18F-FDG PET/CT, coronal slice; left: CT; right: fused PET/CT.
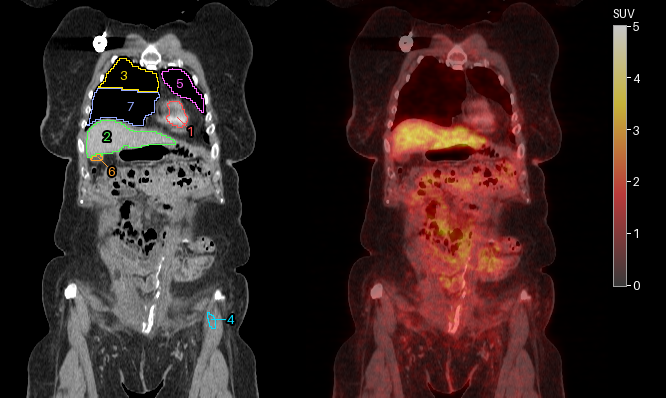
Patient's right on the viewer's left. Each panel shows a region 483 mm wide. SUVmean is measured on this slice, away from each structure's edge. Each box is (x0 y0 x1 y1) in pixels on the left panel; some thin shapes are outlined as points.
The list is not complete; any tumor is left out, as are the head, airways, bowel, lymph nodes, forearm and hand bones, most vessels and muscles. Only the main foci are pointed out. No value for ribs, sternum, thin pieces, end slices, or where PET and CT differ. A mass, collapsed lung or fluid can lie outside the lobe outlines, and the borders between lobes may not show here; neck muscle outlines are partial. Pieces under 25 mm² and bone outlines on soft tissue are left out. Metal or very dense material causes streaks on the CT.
The plane lies in the front part of the trunk.
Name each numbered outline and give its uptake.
1: right ventricle, SUVmean about 1.4, below the liver
2: liver, SUVmean about 2.9
3: right upper lobe, SUVmean about 0.6, well below the liver
4: left iliopsoas
5: left upper lobe, SUVmean about 0.6, well below the liver
6: gallbladder
7: right middle lobe, SUVmean about 0.6, well below the liver
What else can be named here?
Stomach: (117 145 196 162); SUVmean about 0.9, well below the liver
Right iliopsoas: (78 304 86 329)
Left ilium: (215 293 219 297)
Right ilium: (65 283 75 297); SUVmean about 0.9
Sternum: (141 45 160 68)
Right ribs: (112 56 117 63) and (101 75 104 82) and (89 92 92 98) and (86 107 89 114) and (82 122 86 129) and (78 141 83 153) and (82 169 88 177)
Left ribs: (178 60 181 67) and (191 77 196 83) and (204 96 206 104) and (205 113 210 121) and (205 126 213 134) and (210 145 217 159)